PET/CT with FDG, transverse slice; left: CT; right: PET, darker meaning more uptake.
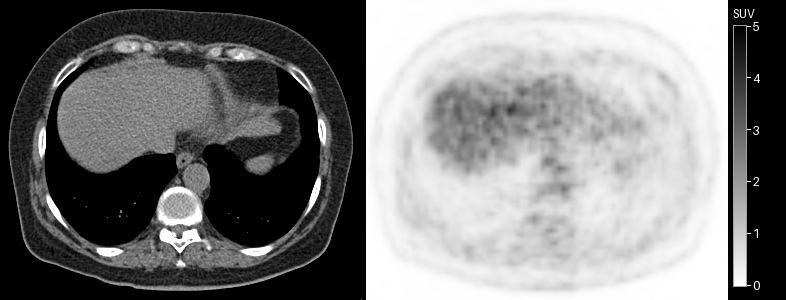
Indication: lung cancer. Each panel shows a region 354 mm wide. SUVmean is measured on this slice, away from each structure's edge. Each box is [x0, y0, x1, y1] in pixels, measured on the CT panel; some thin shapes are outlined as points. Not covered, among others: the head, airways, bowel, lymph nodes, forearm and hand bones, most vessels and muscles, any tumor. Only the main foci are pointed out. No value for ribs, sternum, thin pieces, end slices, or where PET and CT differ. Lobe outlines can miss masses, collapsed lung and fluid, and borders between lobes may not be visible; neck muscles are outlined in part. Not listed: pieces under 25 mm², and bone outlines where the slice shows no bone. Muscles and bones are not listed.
Level of the lung bases and upper abdomen.
[{"structure": "liver", "location": "[57, 62, 208, 170] and [239, 117, 272, 136]", "uptake": "SUVmean 2.2"}, {"structure": "left lower lobe", "location": "[203, 111, 318, 245]", "uptake": "SUVmean 0.5"}, {"structure": "right lower lobe", "location": "[46, 89, 176, 245]", "uptake": "SUVmean 0.5"}, {"structure": "right middle lobe", "location": "[59, 62, 90, 90]"}, {"structure": "left upper lobe", "location": "[279, 69, 313, 112]"}, {"structure": "spleen", "location": "[249, 156, 272, 168]"}, {"structure": "aorta", "location": "[183, 163, 210, 192]", "uptake": "SUVmean 1.7"}, {"structure": "inferior vena cava", "location": "[146, 133, 175, 153]", "uptake": "SUVmean 1.4"}]